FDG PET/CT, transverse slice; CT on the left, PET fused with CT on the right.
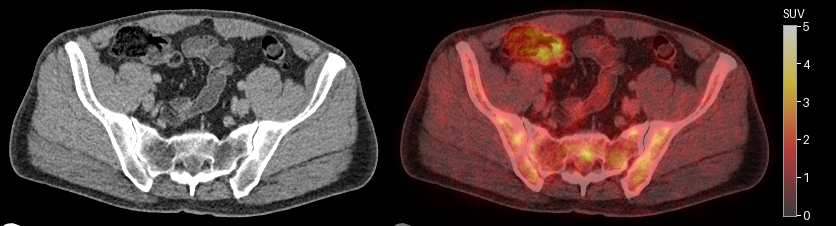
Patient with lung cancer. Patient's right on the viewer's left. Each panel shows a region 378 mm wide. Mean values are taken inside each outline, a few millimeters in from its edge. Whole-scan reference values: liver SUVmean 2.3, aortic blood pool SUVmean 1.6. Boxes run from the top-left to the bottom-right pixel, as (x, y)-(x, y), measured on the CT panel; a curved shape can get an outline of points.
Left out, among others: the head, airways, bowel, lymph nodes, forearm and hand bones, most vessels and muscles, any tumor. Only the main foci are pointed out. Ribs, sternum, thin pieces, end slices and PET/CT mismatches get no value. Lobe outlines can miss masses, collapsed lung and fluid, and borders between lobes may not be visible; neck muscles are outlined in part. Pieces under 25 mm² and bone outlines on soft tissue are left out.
Pelvis.
Outlined structures:
Left iliac artery: (237, 80)-(244, 90)
Right iliac artery: (153, 74)-(160, 82)
Left iliac vein: (236, 98)-(249, 114)
Right iliac vein: (142, 94)-(153, 108)
Left paraspinal muscles: (199, 181)-(227, 199); mean SUV 0.7
Right paraspinal muscles: (154, 180)-(184, 197); mean SUV 0.7
Left gluteus maximus: (254, 154)-(347, 200); mean SUV 0.6
Right gluteus maximus: outline (33, 135) (54, 148) (104, 166) (126, 180) (132, 194) (119, 196) (40, 167) (31, 156) (30, 138); mean SUV 0.6
Left gluteus medius: (268, 81)-(353, 171); mean SUV 0.9
Right gluteus medius: (34, 64)-(113, 159); mean SUV 0.8
Left gluteus minimus: (314, 98)-(329, 116)
Right gluteus minimus: outline (60, 54) (66, 57) (75, 93) (93, 120) (77, 114) (65, 100) (57, 77) (56, 61); mean SUV 0.9
Left iliopsoas muscle: (244, 57)-(324, 119); mean SUV 0.9
Right iliopsoas muscle: (85, 48)-(149, 111); mean SUV 0.9
Left iliac bone: outline (330, 52) (343, 58) (344, 67) (330, 81) (320, 105) (280, 138) (256, 184) (243, 196) (234, 196) (230, 180) (253, 150) (251, 146) (259, 123) (284, 121) (298, 114) (313, 96); mean SUV 2.1
Right iliac bone: outline (70, 41) (76, 43) (83, 54) (95, 96) (111, 111) (126, 115) (132, 123) (136, 157) (150, 180) (147, 190) (137, 187) (122, 170) (104, 123) (80, 100) (70, 55) (65, 48); mean SUV 1.9
Sacrum: (134, 123)-(255, 194); mean SUV 2.0